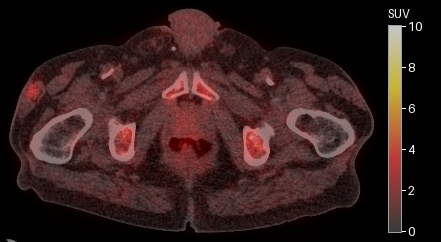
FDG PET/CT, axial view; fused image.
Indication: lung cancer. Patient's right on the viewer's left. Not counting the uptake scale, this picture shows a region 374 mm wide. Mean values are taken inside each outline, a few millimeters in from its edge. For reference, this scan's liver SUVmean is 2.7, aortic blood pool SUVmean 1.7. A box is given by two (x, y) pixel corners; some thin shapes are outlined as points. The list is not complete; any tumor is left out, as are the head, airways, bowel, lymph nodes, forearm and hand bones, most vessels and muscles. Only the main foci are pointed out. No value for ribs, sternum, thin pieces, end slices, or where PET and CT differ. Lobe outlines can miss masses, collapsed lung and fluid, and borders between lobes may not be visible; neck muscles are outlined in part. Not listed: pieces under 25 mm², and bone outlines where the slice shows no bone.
Pelvis.
Right femoral artery: (104, 64)-(112, 75). Left gluteus maximus (210, 165)-(341, 215): SUVmean about 0.9. Right gluteus maximus (41, 167)-(169, 211): SUVmean about 0.9. The left iliopsoas is at (282, 78)-(310, 101), SUVmean about 1.0. The right iliopsoas is at (64, 76)-(96, 101), SUVmean about 1.1. The left ischium is at (242, 125)-(272, 166), SUVmean about 2.9. Left pubic bone, (191, 72)-(218, 101), SUVmean about 3.1. Right ischium (108, 122)-(135, 160): SUVmean about 2.5. The right pubic body is at (162, 72)-(187, 98), SUVmean about 2.6. Left femur (285, 107)-(353, 157): SUVmean about 0.7. Right femur (31, 107)-(93, 163): SUVmean about 0.8.